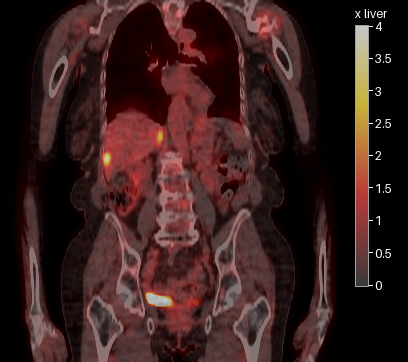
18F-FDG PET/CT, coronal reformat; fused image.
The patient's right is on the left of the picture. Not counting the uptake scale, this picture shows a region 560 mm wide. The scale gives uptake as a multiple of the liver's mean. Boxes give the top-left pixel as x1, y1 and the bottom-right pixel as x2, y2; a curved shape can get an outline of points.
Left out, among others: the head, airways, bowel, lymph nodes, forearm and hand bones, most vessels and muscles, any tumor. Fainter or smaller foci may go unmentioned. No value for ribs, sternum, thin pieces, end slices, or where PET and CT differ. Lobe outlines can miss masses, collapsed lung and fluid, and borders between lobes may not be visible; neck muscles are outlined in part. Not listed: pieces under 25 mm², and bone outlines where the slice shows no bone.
The plane lies in the middle of the trunk.
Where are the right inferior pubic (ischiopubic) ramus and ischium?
At x1=147 y1=318 x2=153 y2=333.
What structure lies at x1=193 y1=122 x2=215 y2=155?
Stomach, mean uptake 0.8 times the liver's.
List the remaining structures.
Vertebrae (parts of 8 levels): x1=163 y1=0 x2=184 y2=5 and x1=163 y1=3 x2=183 y2=24 and x1=167 y1=25 x2=177 y2=33 and x1=168 y1=153 x2=172 y2=155 and x1=161 y1=159 x2=183 y2=177 and x1=160 y1=181 x2=190 y2=199 and x1=161 y1=197 x2=193 y2=217 and x1=159 y1=218 x2=195 y2=236; mean uptake 0.8 times the liver's
Left femur: x1=234 y1=296 x2=269 y2=361 and x1=231 y1=290 x2=241 y2=302; mean uptake 0.2 times the liver's
Left inferior pubic (ischiopubic) ramus and ischium: x1=204 y1=315 x2=211 y2=333
Left ilium and acetabulum: outline 242,209 247,209 249,217 245,217 238,228 234,247 234,264 241,289 240,292 236,293 233,305 230,308 225,308 224,311 219,311 214,317 212,312 220,277 215,261 216,250 222,247 223,243 228,239 237,215; mean uptake 0.3 times the liver's
Left lower lobe: x1=208 y1=62 x2=238 y2=121 and x1=193 y1=69 x2=196 y2=74; mean uptake 0.3 times the liver's
Left adrenal gland: x1=192 y1=140 x2=195 y2=152
Sacrum: x1=158 y1=237 x2=195 y2=246
Right ribs: x1=129 y1=0 x2=143 y2=11 and x1=157 y1=3 x2=164 y2=11 and x1=108 y1=31 x2=114 y2=43 and x1=103 y1=53 x2=107 y2=65 and x1=101 y1=72 x2=104 y2=83 and x1=102 y1=87 x2=104 y2=99 and x1=103 y1=103 x2=105 y2=114 and x1=102 y1=122 x2=105 y2=133 and x1=100 y1=147 x2=103 y2=158
Right gluteus minimus: outline 117,253 120,259 120,267 114,289 112,292 107,292 106,295 97,295 111,280
Left iliac vein: x1=202 y1=240 x2=207 y2=252
Left scapula: outline 220,0 229,0 235,6 244,6 244,0 255,0 250,18 253,22 256,19 260,19 260,30 248,30 247,22 242,12 238,11 237,8 233,8 232,5 220,2
Right ilium and acetabulum: outline 105,212 112,212 115,215 127,246 131,247 139,256 140,264 137,271 137,283 143,303 143,317 137,311 130,311 129,308 125,308 123,296 120,292 117,292 117,281 122,267 122,250 116,228 105,217; mean uptake 0.4 times the liver's
Right gluteus medius: x1=86 y1=218 x2=114 y2=299; mean uptake 0.4 times the liver's
Left atrium: x1=164 y1=69 x2=196 y2=96; mean uptake 0.8 times the liver's
Spleen: x1=215 y1=119 x2=246 y2=149; mean uptake 0.6 times the liver's
Left iliacus: x1=217 y1=222 x2=230 y2=242
Liver: x1=105 y1=112 x2=161 y2=180; here 1.0 times the whole liver's mean
Right humerus: x1=48 y1=56 x2=66 y2=96; mean uptake 0.2 times the liver's
Inferior vena cava: x1=155 y1=134 x2=162 y2=146; overlapped by the focus
Pancreas: x1=201 y1=156 x2=209 y2=164
Right iliopsoas: x1=123 y1=187 x2=156 y2=252; mean uptake 0.4 times the liver's
Right middle lobe: outline 131,62 145,62 148,77 141,74 136,68 124,68 123,71 118,71 117,74 113,74 112,77 106,80 106,75 109,75 110,72 115,72 116,69 122,69 123,66 130,66
Right upper lobe: x1=106 y1=3 x2=172 y2=74; mean uptake 0.3 times the liver's
Left humerus: outline 262,19 268,19 269,22 275,19 275,27 272,33 287,53 292,72 291,77 286,77 278,65 273,49 272,34 261,30; mean uptake 0.3 times the liver's
Right lower lobe: x1=105 y1=69 x2=170 y2=124 and x1=163 y1=44 x2=177 y2=61 and x1=146 y1=62 x2=148 y2=68; mean uptake 0.4 times the liver's
Right scapula: outline 105,0 108,6 126,6 127,3 129,5 127,8 116,8 115,11 108,11 107,15 102,19 99,33 91,33 90,28 97,28 100,24 100,16 102,15 and x1=98 y1=0 x2=101 y2=5
Left psoas: x1=192 y1=175 x2=214 y2=227; mean uptake 0.3 times the liver's
Aorta: x1=167 y1=94 x2=189 y2=155 and x1=179 y1=28 x2=195 y2=43; mean uptake 0.8 times the liver's
Right femur: x1=87 y1=296 x2=122 y2=361 and x1=117 y1=293 x2=124 y2=302; mean uptake 0.2 times the liver's
Right adrenal gland: x1=153 y1=147 x2=159 y2=152
Left ribs: x1=206 y1=0 x2=226 y2=18 and x1=182 y1=6 x2=187 y2=15 and x1=235 y1=34 x2=240 y2=46 and x1=239 y1=53 x2=243 y2=68 and x1=239 y1=75 x2=243 y2=83 and x1=240 y1=87 x2=243 y2=99 and x1=240 y1=106 x2=244 y2=114 and x1=244 y1=125 x2=249 y2=139 and x1=249 y1=153 x2=252 y2=161
Left upper lobe: x1=183 y1=0 x2=238 y2=86; mean uptake 0.3 times the liver's
Myocardium: x1=194 y1=90 x2=211 y2=111
Left gluteus minimus: outline 237,259 247,280 254,287 255,292 247,292 243,286 239,277 239,271 236,267; mean uptake 0.3 times the liver's
Pulmonary artery: x1=186 y1=50 x2=199 y2=55
Left gluteus medius: x1=238 y1=218 x2=271 y2=292; mean uptake 0.3 times the liver's
There is a focus of increased uptake at the edge of the inferior vena cava (peak uptake 3.0 times the liver's mean), at x1=157 y1=131 x2=162 y2=143.
There is also increased uptake at x1=146 y1=293 x2=172 y2=305 and x1=103 y1=153 x2=110 y2=164 (brightest of these: peak over 4 x liver, where the scale ends).